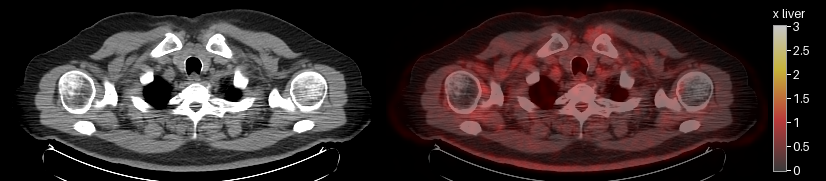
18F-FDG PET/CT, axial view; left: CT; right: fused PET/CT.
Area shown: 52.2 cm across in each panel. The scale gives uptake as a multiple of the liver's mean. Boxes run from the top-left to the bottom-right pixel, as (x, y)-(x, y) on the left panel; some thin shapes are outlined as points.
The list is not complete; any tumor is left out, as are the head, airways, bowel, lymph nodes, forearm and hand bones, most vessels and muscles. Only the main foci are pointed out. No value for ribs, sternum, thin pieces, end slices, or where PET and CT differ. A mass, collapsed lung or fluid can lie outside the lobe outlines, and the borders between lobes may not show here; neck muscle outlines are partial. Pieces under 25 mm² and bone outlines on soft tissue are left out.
Lower neck and top of the chest.
Left upper lobe at (227, 88)-(240, 99). Right upper lobe: (144, 78)-(169, 107). Left thyroid lobe at (193, 49)-(210, 71). Right thyroid lobe: (173, 49)-(192, 71). Left deep back muscles (200, 116)-(222, 138): mean uptake 0.4 times the liver's. Right deep back muscles, (167, 116)-(191, 137), mean uptake 0.4 times the liver's. Left clavicle, (207, 33)-(232, 57), mean uptake 0.5 times the liver's. Right clavicle (151, 34)-(181, 57): mean uptake 0.4 times the liver's. Left humerus, (290, 71)-(326, 112), mean uptake 0.2 times the liver's. Right humerus (60, 71)-(95, 113): mean uptake 0.2 times the liver's. Left scapula, (269, 89)-(296, 111) and (294, 119)-(313, 131), mean uptake 0.3 times the liver's. Right scapula (90, 81)-(116, 110) and (74, 120)-(94, 133): mean uptake 0.4 times the liver's. The vertebrae (parts of two levels) are at (182, 83)-(207, 100) and outline (186, 99) (190, 101) (188, 108) (194, 113) (198, 112) (203, 105) (200, 100) (205, 100) (223, 113) (221, 116) (205, 113) (195, 125) (187, 114) (171, 113), mean uptake 0.6 times the liver's. The right ribs are at (141, 69)-(152, 84) and (169, 95)-(181, 104) and (133, 97)-(150, 111). The left ribs are at (233, 66)-(246, 88) and (211, 99)-(252, 111).